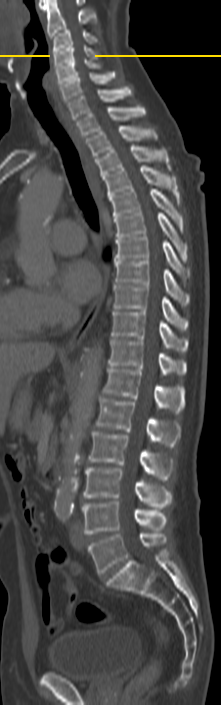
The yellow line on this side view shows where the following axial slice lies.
The line crosses the C4 vertebral body.
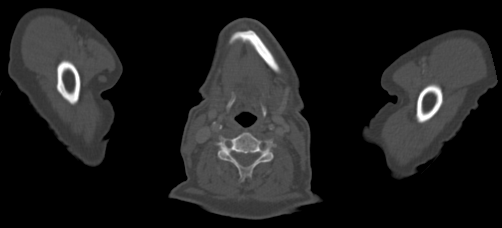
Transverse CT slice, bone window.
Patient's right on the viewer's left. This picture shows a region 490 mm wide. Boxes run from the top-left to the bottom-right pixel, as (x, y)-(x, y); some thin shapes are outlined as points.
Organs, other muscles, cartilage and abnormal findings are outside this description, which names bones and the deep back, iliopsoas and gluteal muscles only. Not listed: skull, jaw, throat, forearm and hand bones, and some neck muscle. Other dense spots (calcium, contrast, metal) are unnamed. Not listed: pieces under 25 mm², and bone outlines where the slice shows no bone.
[{"structure": "C4 vertebra", "location": "(216, 132)-(275, 182)"}, {"structure": "left humerus", "location": "(416, 81)-(443, 122)"}, {"structure": "right humerus", "location": "(56, 59)-(79, 104)"}]